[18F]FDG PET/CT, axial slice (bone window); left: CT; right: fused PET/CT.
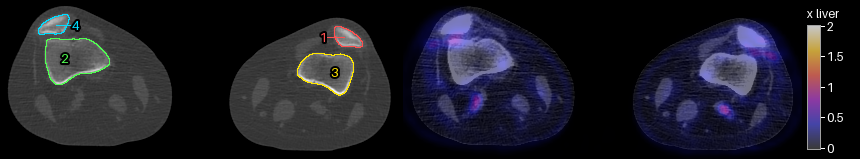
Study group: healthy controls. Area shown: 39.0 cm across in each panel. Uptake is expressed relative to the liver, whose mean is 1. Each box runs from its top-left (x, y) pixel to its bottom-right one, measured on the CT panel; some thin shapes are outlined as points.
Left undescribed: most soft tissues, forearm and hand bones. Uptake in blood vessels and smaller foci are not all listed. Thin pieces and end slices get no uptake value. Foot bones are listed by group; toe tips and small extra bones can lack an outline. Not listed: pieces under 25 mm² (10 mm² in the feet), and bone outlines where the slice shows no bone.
At or near the knees.
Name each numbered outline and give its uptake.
1: left patella, mean uptake 0.4 times the liver's
2: right femur, mean uptake 0.2 times the liver's
3: left femur, mean uptake 0.1 times the liver's
4: right patella, mean uptake 0.3 times the liver's